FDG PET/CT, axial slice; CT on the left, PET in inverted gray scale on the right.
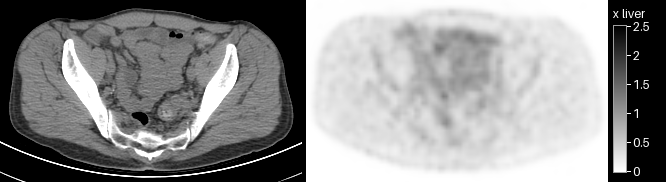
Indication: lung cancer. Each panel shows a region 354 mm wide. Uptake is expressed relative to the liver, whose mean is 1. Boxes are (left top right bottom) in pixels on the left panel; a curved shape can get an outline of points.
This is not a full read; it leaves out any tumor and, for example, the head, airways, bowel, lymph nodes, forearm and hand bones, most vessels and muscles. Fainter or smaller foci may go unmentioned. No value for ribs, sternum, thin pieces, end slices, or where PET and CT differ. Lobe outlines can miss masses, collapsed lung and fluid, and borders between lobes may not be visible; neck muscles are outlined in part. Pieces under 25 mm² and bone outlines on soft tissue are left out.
The slice passes through the pelvis.
| Structure | Location | Uptake |
|---|---|---|
| right iliac artery | (106 51 111 60) | - |
| left iliac vein | (186 66 194 79) | - |
| right iliac vein | (106 61 114 74) | - |
| right deep back muscles | (128 152 136 156) | - |
| left gluteus maximus | (187 111 275 155) | mean uptake 0.3 times the liver's |
| right gluteus maximus | outline 26,107 42,115 81,126 103,138 113,153 106,154 38,132 28,122 | mean uptake 0.3 times the liver's |
| left gluteus medius | (219 40 276 119) | mean uptake 0.3 times the liver's |
| right gluteus medius | outline 33,39 40,41 39,62 45,80 62,100 83,112 84,119 76,120 58,113 41,113 26,103 21,58 24,48 | mean uptake 0.3 times the liver's |
| left gluteus minimus | (227 43 254 101) | mean uptake 0.3 times the liver's |
| right gluteus minimus | outline 49,36 57,40 59,71 76,95 77,102 63,96 46,73 43,53 | mean uptake 0.4 times the liver's |
| left iliopsoas | outline 233,31 237,36 227,45 214,73 206,81 199,80 193,69 195,60 | mean uptake 0.3 times the liver's |
| right iliopsoas | (63 30 105 79) | mean uptake 0.4 times the liver's |
| left ilium | outline 228,45 233,45 236,51 238,70 235,81 192,138 191,127 201,108 206,87 221,67 | mean uptake 0.5 times the liver's |
| right ilium | outline 67,40 72,41 77,60 95,84 98,97 107,113 106,132 100,131 91,113 64,76 62,59 64,43 | mean uptake 0.5 times the liver's |
| sacrum | outline 109,113 119,131 128,136 141,131 167,140 188,130 189,140 184,148 174,150 162,144 162,151 148,158 135,150 134,148 140,146 136,141 127,147 118,146 112,141 108,130 | mean uptake 0.6 times the liver's |